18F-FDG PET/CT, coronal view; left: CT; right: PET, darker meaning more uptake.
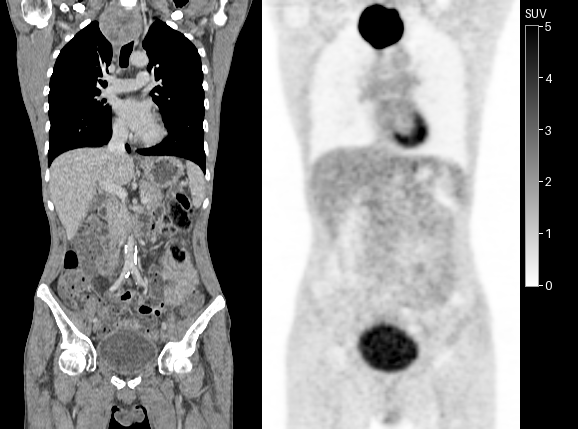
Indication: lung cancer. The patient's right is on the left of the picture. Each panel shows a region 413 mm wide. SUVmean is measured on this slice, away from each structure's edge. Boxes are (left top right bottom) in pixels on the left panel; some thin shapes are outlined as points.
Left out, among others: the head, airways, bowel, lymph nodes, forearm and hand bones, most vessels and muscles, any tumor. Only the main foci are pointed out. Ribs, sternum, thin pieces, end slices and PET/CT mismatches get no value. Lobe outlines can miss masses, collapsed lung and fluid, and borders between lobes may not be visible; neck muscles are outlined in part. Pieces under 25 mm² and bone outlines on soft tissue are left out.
The plane lies in the middle of the trunk.
| Structure | Location | Uptake |
|---|---|---|
| bladder | (100 333 155 374) | peak above the display maximum of SUV 5 |
| gallbladder | (90 195 100 209) | - |
| liver | (49 148 133 239) | mean SUV 1.8 |
| lower lobe of the left lung | (137 109 204 171) | mean SUV 0.3 |
| lower lobe of the right lung | (48 105 111 164) and (125 144 129 151) | mean SUV 0.3 |
| middle lobe of the right lung | (49 92 109 117) | mean SUV 0.4 |
| upper lobe of the left lung | (142 19 203 117) | mean SUV 0.3 |
| upper lobe of the right lung | (48 22 111 102) | mean SUV 0.3 |
| pancreas | (106 200 127 226) and (139 180 162 203) | mean SUV 1.8 |
| spleen | (186 161 203 205) | mean SUV 1.7 |
| stomach with its contents | (141 155 183 186) | mean SUV 1.6 |
| heart muscle | (135 114 166 145) | mean SUV 4.5 |
| left atrium | (116 99 151 132) | mean SUV 1.8 |
| right atrium | (112 120 126 138) | mean SUV 1.5 |
| left ventricle | (138 118 156 136) | mean SUV 2.6 |
| aorta | (124 234 136 265) and (131 52 148 66) | mean SUV 1.4 |
| left common iliac artery | outline 132,264 136,266 136,269 141,278 144,281 147,281 147,286 138,284 135,275 131,271 | - |
| left iliac artery | (161 322 166 329) | - |
| right iliac artery | outline 123,266 130,266 129,273 120,281 119,286 113,291 110,291 109,288 120,276 and (93 317 96 321) | - |
| left external iliac vein | (160 328 166 340) | - |
| left common iliac vein | (127 279 131 284) | - |
| right iliac vein | (92 322 99 331) | - |
| IVC | (107 133 126 154) | mean SUV 1.3 |
| portal or splenic vein | (98 180 126 199) and (142 199 145 201) | mean SUV 1.9 |
| pulmonary artery | (102 73 148 95) | mean SUV 1.8 |
| left gluteus medius | (214 324 225 357) | mean SUV 0.9 |
| right gluteus medius | (26 313 44 366) | mean SUV 0.8 |
| left gluteus minimus | (201 317 217 362) | mean SUV 0.8 |
| right gluteus minimus | (43 303 56 364) | mean SUV 0.7 |
| left iliopsoas muscle | (167 313 198 340) and (181 371 201 398) | mean SUV 0.9 |
| right iliopsoas muscle | (57 296 97 334) and (57 380 73 400) | mean SUV 0.8 |
| left iliac bone and acetabulum | outline 219,294 223,298 223,306 212,313 202,331 198,333 192,353 181,355 176,360 174,368 162,374 157,362 163,347 169,341 172,343 180,341 193,322 198,319 | mean SUV 1.0 |
| left body of the pubic bone | (128 377 140 389) | - |
| right iliac bone and acetabulum | outline 41,283 46,285 53,299 58,303 59,308 74,327 89,339 97,362 93,370 87,370 88,362 84,361 78,353 66,351 64,347 60,347 62,333 57,325 54,313 48,303 37,295 37,290 | mean SUV 0.9 |
| right pubis | (111 377 123 389) | - |
| left clavicle | (171 11 181 20) | mean SUV 0.7 |
| right clavicle | (73 4 83 12) | - |
| left femur | (174 358 191 374) | mean SUV 0.6 |
| right femur | (59 348 84 374) | mean SUV 0.6 |
| left humerus | (213 0 226 25) | - |
| right humerus | (21 0 50 27) | mean SUV 0.4 |
| right scapula | (60 4 67 10) | - |
| vertebra | (120 0 136 5) | - |
| right ribs | (80 19 89 27) and (65 36 72 40) and (53 51 58 57) and (47 67 52 76) and (43 86 48 95) and (43 103 48 111) and (45 122 49 132) and (45 141 48 153) and (45 169 48 179) and (48 200 52 209) | - |
| left ribs | (167 21 176 29) and (184 34 192 38) and (198 49 204 55) and (202 66 206 72) and (202 82 207 89) and (204 99 208 108) and (203 120 207 130) and (204 141 207 153) and (206 169 209 179) and (204 199 207 207) | - |
An area of increased uptake lies in the chest, near the midline, next to the upper lobe of the right lung and the spine, covering (95 4 141 50); peak above the display maximum of SUV 5.